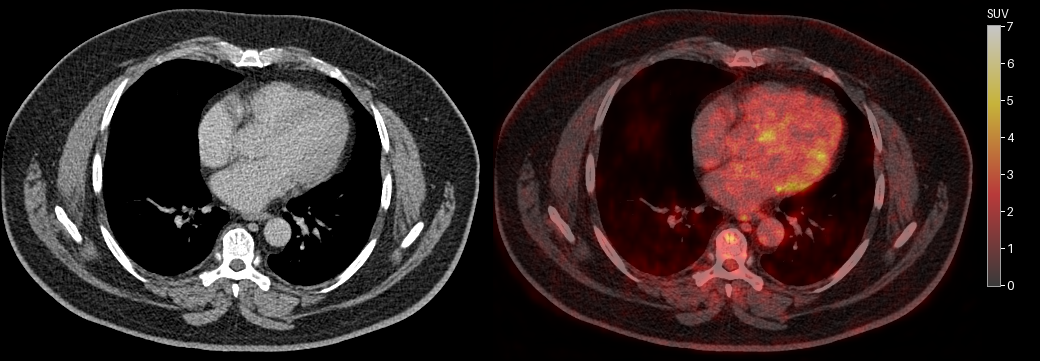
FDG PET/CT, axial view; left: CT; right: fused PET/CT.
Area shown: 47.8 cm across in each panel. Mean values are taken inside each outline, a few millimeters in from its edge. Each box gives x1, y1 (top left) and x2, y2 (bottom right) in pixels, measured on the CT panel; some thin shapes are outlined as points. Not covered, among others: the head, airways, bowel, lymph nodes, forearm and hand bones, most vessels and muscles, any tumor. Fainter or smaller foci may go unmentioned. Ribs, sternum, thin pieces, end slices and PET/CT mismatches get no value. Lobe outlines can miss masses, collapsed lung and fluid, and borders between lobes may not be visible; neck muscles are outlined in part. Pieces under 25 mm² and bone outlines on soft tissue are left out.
Chest.
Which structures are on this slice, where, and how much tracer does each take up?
The left lower lobe is at x1=268 y1=193 x2=374 y2=285, SUVmean 0.7. Right lower lobe, x1=104 y1=154 x2=228 y2=274, SUVmean 0.6. Right middle lobe x1=106 y1=60 x2=240 y2=185: SUVmean 0.2. Left upper lobe outline 334,80 351,92 376,125 380,143 380,196 376,211 344,197 321,196 311,191 345,170 357,141 357,111: SUVmean 0.3. The myocardium is at outline 318,97 344,106 350,118 350,136 339,162 323,181 313,187 292,190 286,187 286,183 316,171 331,156 341,133 340,115 331,107 315,107 300,114 280,136 271,139 258,132 291,106, SUVmean 3.0. The left atrium is at x1=214 y1=158 x2=285 y2=210, SUVmean 2.0. Right atrium x1=195 y1=103 x2=236 y2=167: SUVmean 1.4. Left ventricle x1=252 y1=108 x2=340 y2=182: SUVmean 2.4. The right ventricle is at x1=228 y1=81 x2=319 y2=131, SUVmean 1.8. The aorta is at x1=263 y1=217 x2=291 y2=247 and x1=238 y1=134 x2=245 y2=144, SUVmean 2.0. The left deep back muscles are at x1=240 y1=282 x2=288 y2=313, SUVmean 1.0. Right deep back muscles x1=177 y1=280 x2=230 y2=308: SUVmean 1.2. Left scapula at x1=402 y1=223 x2=422 y2=246. Right scapula: x1=56 y1=207 x2=80 y2=241. The sternum is at x1=236 y1=51 x2=263 y2=66. Vertebrae (parts of two levels) outline 234,229 243,229 253,240 250,265 268,280 267,290 253,279 231,276 218,276 210,284 203,284 204,272 213,271 223,264 224,235 and x1=232 y1=285 x2=237 y2=294: SUVmean 2.4. Right ribs: x1=101 y1=81 x2=125 y2=130 and x1=94 y1=155 x2=100 y2=193 and outline 101,228 108,232 133,270 145,281 137,278 118,261 114,252 107,245 and x1=216 y1=253 x2=220 y2=261. The left ribs are at x1=329 y1=68 x2=347 y2=82 and x1=374 y1=109 x2=388 y2=151 and x1=381 y1=175 x2=390 y2=210 and outline 374,240 373,247 364,262 345,281 330,290 320,291 334,285 338,277 and x1=254 y1=257 x2=258 y2=265.